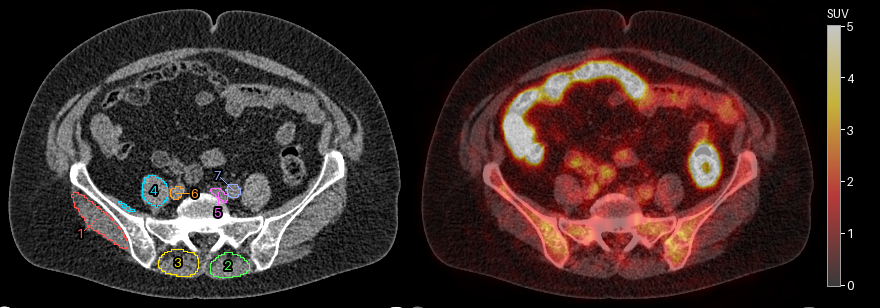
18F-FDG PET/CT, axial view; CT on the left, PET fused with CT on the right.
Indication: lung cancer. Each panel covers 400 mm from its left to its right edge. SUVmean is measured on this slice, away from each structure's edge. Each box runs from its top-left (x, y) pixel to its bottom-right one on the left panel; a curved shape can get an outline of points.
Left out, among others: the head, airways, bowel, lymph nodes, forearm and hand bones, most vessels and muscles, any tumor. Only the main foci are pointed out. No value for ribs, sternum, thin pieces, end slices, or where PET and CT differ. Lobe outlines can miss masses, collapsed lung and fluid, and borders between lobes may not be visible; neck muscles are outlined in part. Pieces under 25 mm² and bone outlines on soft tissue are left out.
Pelvic level.
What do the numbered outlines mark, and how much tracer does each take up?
1: right gluteus medius, SUVmean 0.7
2: left deep back muscles, SUVmean 0.8
3: right deep back muscles, SUVmean 0.7
4: right psoas and iliacus, SUVmean 1.2
5: left iliac vein
6: right iliac vein
7: left iliac artery
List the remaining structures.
Right iliac artery: (176, 181) to (183, 187)
Left gluteus maximus: (279, 246) to (311, 262)
Left gluteus medius: (282, 180) to (344, 248); SUVmean 0.7
Left psoas: (241, 174) to (269, 207); SUVmean 1.1
Left iliacus: outline (315, 177) (317, 179) (312, 187) (295, 205) (280, 213) (268, 213) (271, 208) (303, 191)
Left ilium: outline (332, 149) (340, 152) (343, 158) (343, 176) (316, 194) (289, 221) (269, 267) (256, 270) (255, 261) (251, 259) (251, 241) (261, 233) (265, 218) (291, 211) (307, 196) (321, 174) (325, 152); SUVmean 2.2
Right ilium: outline (81, 160) (89, 179) (102, 195) (122, 211) (143, 220) (144, 230) (155, 251) (149, 268) (131, 254) (127, 235) (118, 221) (71, 182) (71, 164); SUVmean 2.2
Sacrum: (145, 211) to (263, 251); SUVmean 1.9
Vertebra: (181, 194) to (215, 207)
Further areas of uptake in the abdomen or pelvis: (91, 90) to (129, 162), (158, 63) to (231, 98), (277, 143) to (306, 186) and (129, 74) to (156, 98); brightest of these: peak above SUV 5, the top of the scale.